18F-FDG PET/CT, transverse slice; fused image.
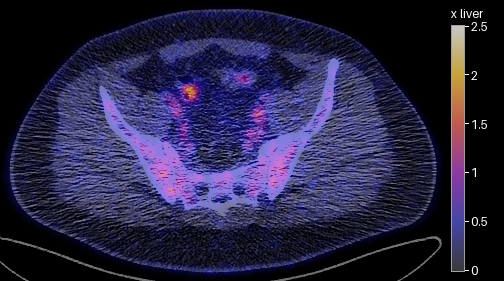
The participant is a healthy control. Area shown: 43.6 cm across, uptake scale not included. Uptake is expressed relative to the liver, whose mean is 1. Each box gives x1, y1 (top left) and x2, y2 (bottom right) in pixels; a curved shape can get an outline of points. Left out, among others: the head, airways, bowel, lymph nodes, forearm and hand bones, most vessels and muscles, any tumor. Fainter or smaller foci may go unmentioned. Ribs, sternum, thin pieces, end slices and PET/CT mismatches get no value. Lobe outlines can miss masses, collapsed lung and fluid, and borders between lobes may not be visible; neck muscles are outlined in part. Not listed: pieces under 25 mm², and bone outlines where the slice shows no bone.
Pelvic level.
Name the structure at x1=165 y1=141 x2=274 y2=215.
Sacrum, mean uptake 0.7 times the liver's.
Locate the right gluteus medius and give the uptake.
Outline 68,90 79,93 80,106 94,134 140,170 144,177 126,177 60,151 57,142 60,98; mean uptake 0.3 times the liver's.
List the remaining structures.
Right gluteus minimus: outline 83,84 93,89 105,122 130,147 131,154 124,154 95,131 84,109; mean uptake 0.2 times the liver's
Right iliac artery: x1=161 y1=92 x2=171 y2=100
Right ilium: outline 100,84 107,90 117,111 132,126 146,135 156,136 164,144 162,151 173,179 174,197 170,202 152,185 134,149 106,122; mean uptake 0.7 times the liver's
Left gluteus medius: x1=305 y1=76 x2=382 y2=175; mean uptake 0.2 times the liver's
Left deep back muscles: x1=229 y1=206 x2=253 y2=225; mean uptake 0.2 times the liver's
Left iliac vein: x1=252 y1=107 x2=265 y2=123
Left gluteus maximus: x1=272 y1=158 x2=387 y2=222; mean uptake 0.2 times the liver's
Left gluteus minimus: x1=318 y1=72 x2=353 y2=135; mean uptake 0.2 times the liver's
Left iliopsoas: x1=263 y1=63 x2=327 y2=132; mean uptake 0.3 times the liver's
Right iliac vein: x1=169 y1=103 x2=182 y2=117
Left ilium: outline 332,58 337,59 339,65 334,73 330,114 324,125 308,139 284,188 274,198 269,198 266,178 275,149 274,139 294,132 308,122 328,85 328,63; mean uptake 0.7 times the liver's
Right iliopsoas: x1=103 y1=75 x2=168 y2=134; mean uptake 0.3 times the liver's
Right gluteus maximus: x1=55 y1=156 x2=170 y2=223; mean uptake 0.2 times the liver's
Right deep back muscles: x1=191 y1=207 x2=217 y2=225; mean uptake 0.2 times the liver's